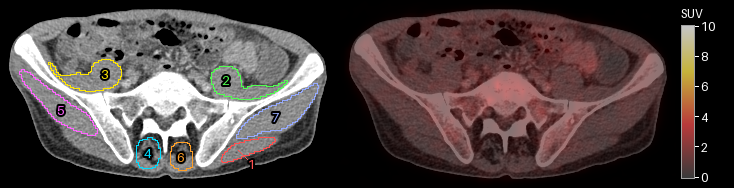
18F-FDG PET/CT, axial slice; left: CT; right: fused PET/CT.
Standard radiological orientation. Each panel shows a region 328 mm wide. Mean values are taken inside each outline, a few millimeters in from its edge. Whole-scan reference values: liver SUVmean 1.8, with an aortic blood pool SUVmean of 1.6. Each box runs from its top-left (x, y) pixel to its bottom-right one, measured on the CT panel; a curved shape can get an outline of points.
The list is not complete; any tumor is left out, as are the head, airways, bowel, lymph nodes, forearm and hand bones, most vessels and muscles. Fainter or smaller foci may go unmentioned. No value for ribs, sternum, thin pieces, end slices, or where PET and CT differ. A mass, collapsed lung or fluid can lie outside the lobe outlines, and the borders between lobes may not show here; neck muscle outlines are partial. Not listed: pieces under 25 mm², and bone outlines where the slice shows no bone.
Pelvis.
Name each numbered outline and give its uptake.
1: left gluteus maximus, mean SUV 0.7
2: left iliopsoas muscle, mean SUV 0.9
3: right iliopsoas muscle, mean SUV 0.9
4: right paraspinal muscles, mean SUV 0.5
5: right gluteus medius, mean SUV 0.8
6: left paraspinal muscles, mean SUV 0.7
7: left gluteus medius, mean SUV 0.8
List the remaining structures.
Left iliac artery: (207, 83) to (210, 90)
Left iliac vein: (191, 72) to (207, 91)
Right iliac vein: (125, 72) to (137, 85)
Right gluteus maximus: (62, 129) to (110, 158); mean SUV 0.7
Left iliac bone: outline (310, 52) (315, 52) (323, 65) (317, 78) (256, 108) (244, 117) (209, 164) (196, 162) (204, 132) (224, 116) (228, 103) (257, 102) (274, 94) (290, 82); mean SUV 1.2
Right iliac bone: outline (24, 34) (30, 35) (57, 80) (84, 94) (101, 92) (110, 114) (126, 131) (133, 154) (129, 162) (116, 156) (83, 105) (42, 78) (17, 53) (14, 45); mean SUV 1.2
Sacrum: (104, 72) to (226, 150); mean SUV 1.6